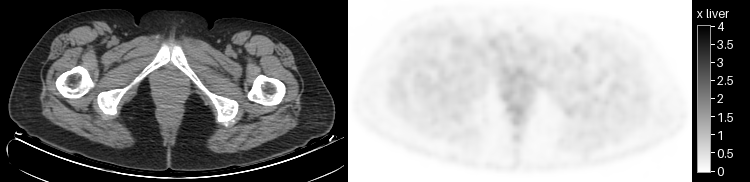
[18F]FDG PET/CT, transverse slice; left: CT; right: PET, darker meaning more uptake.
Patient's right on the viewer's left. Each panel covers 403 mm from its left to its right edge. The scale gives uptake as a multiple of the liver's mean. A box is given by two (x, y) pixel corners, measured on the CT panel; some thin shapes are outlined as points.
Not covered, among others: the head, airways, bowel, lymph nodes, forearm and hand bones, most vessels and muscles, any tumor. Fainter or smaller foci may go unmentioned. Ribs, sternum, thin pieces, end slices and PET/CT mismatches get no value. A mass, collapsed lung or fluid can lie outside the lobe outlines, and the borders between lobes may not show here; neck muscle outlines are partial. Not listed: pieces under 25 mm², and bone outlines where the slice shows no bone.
Pelvic level.
[{"structure": "left gluteus maximus", "location": "(210, 110)-(294, 152)", "uptake": "mean uptake 0.4 times the liver's"}, {"structure": "right gluteus maximus", "location": "(44, 100)-(131, 146)", "uptake": "mean uptake 0.4 times the liver's"}, {"structure": "left iliopsoas", "location": "(247, 64)-(259, 77)"}, {"structure": "right iliopsoas", "location": "(82, 50)-(96, 69)"}, {"structure": "left ischium and pubic bone", "location": "outline (175, 45) (180, 47) (187, 64) (210, 93) (237, 103) (237, 111) (226, 125) (218, 121) (218, 111) (213, 102) (171, 60)", "uptake": "mean uptake 0.5 times the liver's"}, {"structure": "right ischium and pubic bone", "location": "outline (163, 46) (169, 49) (168, 61) (128, 88) (117, 102) (116, 112) (113, 115) (106, 114) (98, 104) (98, 95) (123, 89) (131, 84)", "uptake": "mean uptake 0.5 times the liver's"}, {"structure": "left femur", "location": "(249, 75)-(285, 105)", "uptake": "mean uptake 0.5 times the liver's"}, {"structure": "right femur", "location": "(55, 66)-(92, 98)", "uptake": "mean uptake 0.5 times the liver's"}]